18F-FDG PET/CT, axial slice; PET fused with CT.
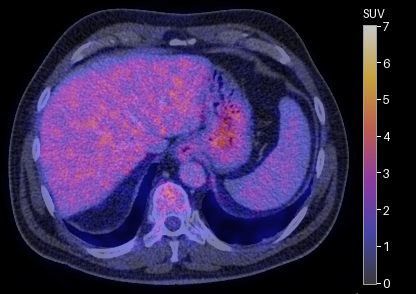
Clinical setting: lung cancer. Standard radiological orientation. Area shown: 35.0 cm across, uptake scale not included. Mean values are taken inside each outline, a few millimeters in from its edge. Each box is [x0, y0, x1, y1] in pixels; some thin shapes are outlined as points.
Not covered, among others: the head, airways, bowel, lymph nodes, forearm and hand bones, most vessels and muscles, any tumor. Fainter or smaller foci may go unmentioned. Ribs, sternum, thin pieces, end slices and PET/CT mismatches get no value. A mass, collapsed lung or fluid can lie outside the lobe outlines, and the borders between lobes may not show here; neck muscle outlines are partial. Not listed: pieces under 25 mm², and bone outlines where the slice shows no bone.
Level of the lung bases and upper abdomen.
[{"structure": "liver", "location": "[40, 52, 213, 215]", "uptake": "SUVmean about 2.6"}, {"structure": "left lower lobe", "location": "outline 308,189 304,202 280,229 253,242 229,243 220,239 203,211 204,196 211,192 217,205 229,216 244,221 259,220 273,217 290,207", "uptake": "SUVmean about 0.7, well below the liver"}, {"structure": "right lower lobe", "location": "outline 152,164 156,169 145,196 139,225 130,239 103,246 87,242 69,229 71,226 80,232 102,235 122,226 131,214 138,190"}, {"structure": "spleen", "location": "[224, 98, 310, 209]", "uptake": "SUVmean about 1.8, below the liver"}, {"structure": "stomach", "location": "[198, 67, 251, 171]", "uptake": "SUVmean about 2.6; within 1 cm of its outline or inside it: peak SUV 4.3 in this picture"}, {"structure": "aorta", "location": "[180, 163, 205, 186]", "uptake": "SUVmean about 2.0, below the liver"}, {"structure": "inferior vena cava", "location": "[144, 136, 168, 152]", "uptake": "SUVmean about 2.0, below the liver"}, {"structure": "left deep back muscles", "location": "[180, 240, 227, 265]", "uptake": "SUVmean about 0.7"}, {"structure": "right deep back muscles", "location": "[124, 241, 170, 265]", "uptake": "SUVmean about 0.8"}, {"structure": "vertebrae (parts of two levels)", "location": "[144, 183, 203, 246] and [169, 240, 177, 259]", "uptake": "SUVmean about 2.4"}, {"structure": "right ribs", "location": "[72, 52, 79, 62] and [37, 89, 50, 111] and [34, 140, 39, 160] and [41, 187, 53, 215] and [148, 216, 152, 223] and outline 134,238 134,245 128,251 117,256 100,257 89,251 92,249 114,249"}, {"structure": "left ribs", "location": "[280, 54, 290, 63] and [315, 98, 324, 123] and [317, 150, 324, 177] and [275, 209, 305, 242] and outline 193,212 196,212 202,224 228,247 227,250 212,245 205,238 191,220"}]